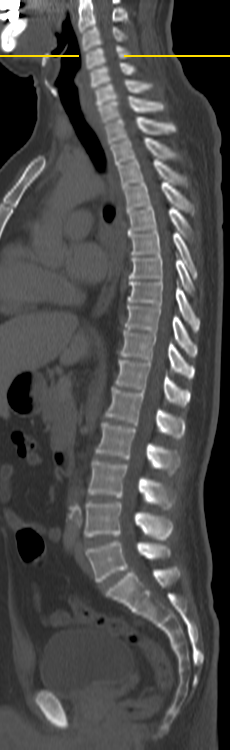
Sagittal CT along the spine; the yellow line, broken over the vertebra, marks the level of the next picture.
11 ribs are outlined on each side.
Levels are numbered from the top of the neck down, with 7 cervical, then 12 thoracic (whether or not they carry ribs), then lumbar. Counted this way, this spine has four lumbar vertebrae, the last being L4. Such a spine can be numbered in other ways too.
Level: C4.
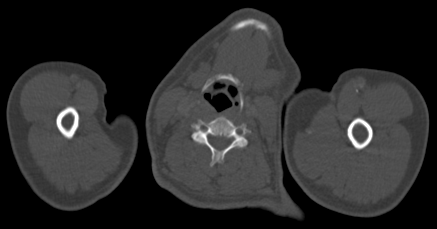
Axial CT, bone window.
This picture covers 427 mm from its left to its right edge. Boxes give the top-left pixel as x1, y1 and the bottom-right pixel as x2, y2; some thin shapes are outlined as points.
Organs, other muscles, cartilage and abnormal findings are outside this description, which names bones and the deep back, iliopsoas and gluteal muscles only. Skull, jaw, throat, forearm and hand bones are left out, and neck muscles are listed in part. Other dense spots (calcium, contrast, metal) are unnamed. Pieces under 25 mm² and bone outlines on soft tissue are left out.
Labeled structures:
C4 vertebra: x1=192 y1=118 x2=249 y2=166
Left humerus: x1=347 y1=117 x2=372 y2=149
Right humerus: x1=56 y1=105 x2=78 y2=138